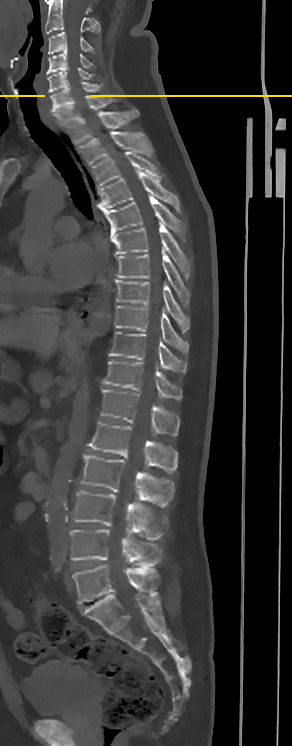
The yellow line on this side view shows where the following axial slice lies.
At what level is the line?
Level: C6.
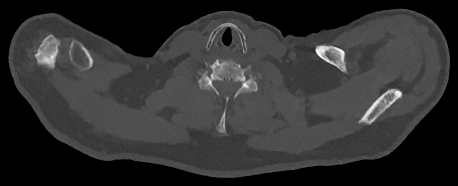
CT, axial slice, bone window.
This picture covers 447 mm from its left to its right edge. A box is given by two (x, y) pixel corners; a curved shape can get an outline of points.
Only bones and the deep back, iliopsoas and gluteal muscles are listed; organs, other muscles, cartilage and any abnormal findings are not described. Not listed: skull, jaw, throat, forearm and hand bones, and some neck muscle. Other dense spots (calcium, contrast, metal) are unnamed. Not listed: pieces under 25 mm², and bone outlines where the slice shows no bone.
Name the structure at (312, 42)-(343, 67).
Left clavicle.
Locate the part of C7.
At (218, 94)-(234, 134) and (238, 80)-(260, 90) and (196, 77)-(214, 87).
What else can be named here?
Right clavicle: (69, 37)-(105, 70)
Right deep back muscles (part): (189, 98)-(214, 125)
Left scapula: outline (387, 91) (398, 92) (397, 98) (369, 124) (353, 130) (353, 125) (371, 103)
Right scapula: (27, 31)-(68, 84)
Left deep back muscles (part): (232, 100)-(262, 131)
C6 vertebra: (201, 59)-(255, 82) and (241, 89)-(251, 91)